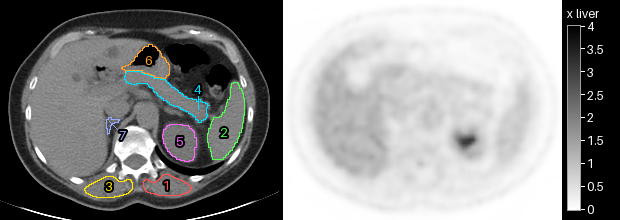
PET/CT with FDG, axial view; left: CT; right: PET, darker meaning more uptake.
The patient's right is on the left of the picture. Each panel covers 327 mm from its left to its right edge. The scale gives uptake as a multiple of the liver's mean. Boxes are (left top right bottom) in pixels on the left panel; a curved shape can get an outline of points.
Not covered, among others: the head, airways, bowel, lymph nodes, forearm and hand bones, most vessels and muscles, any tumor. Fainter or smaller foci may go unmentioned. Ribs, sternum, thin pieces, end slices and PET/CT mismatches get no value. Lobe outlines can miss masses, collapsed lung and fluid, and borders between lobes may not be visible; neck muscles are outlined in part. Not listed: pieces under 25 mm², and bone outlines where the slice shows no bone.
Level of the lung bases and upper abdomen.
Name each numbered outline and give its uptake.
1: left paraspinal muscles, about 0.4 x liver
2: spleen, about 0.8 x liver
3: right paraspinal muscles, about 0.4 x liver
4: pancreas, about 0.7 x liver
5: left kidney, about 1.7 x liver
6: stomach with its contents, about 0.3 x liver
7: right adrenal
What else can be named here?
Left adrenal: (165 107 180 115)
Gallbladder: (73 74 79 79)
Liver: (32 37 148 173); here 1.1 times the whole liver's mean
Lower lobe of the left lung: outline 157,149 167,161 187,169 205,169 217,163 220,164 206,173 187,174 167,165 161,159
Aorta: (137 103 157 128); about 0.8 x liver
IVC: (105 99 128 118); about 0.9 x liver
Portal or splenic vein: (98 83 123 91)
Vertebrae (parts of two levels): (121 126 144 133) and (115 138 156 178)
Right ribs: (30 77 36 88) and (26 106 29 119) and (35 147 45 162) and (106 163 116 171) and (70 177 81 183)
Left ribs: (240 76 246 86) and (248 108 252 120) and (228 148 239 163) and (154 159 165 167) and (190 176 202 181)
On PET there is increased uptake at (174 135 192 147), in or next to the left kidney (up to 3.1 x liver).